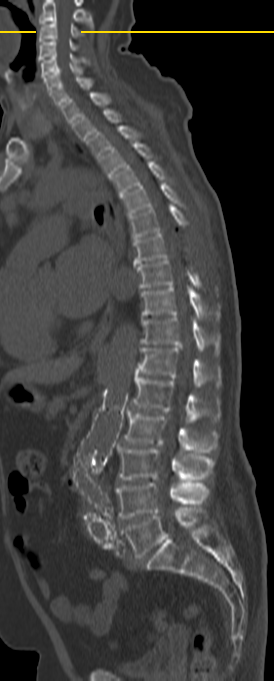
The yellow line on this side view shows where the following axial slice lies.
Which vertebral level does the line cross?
The line runs through the body of C3.
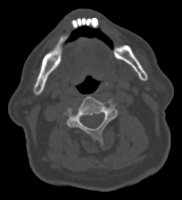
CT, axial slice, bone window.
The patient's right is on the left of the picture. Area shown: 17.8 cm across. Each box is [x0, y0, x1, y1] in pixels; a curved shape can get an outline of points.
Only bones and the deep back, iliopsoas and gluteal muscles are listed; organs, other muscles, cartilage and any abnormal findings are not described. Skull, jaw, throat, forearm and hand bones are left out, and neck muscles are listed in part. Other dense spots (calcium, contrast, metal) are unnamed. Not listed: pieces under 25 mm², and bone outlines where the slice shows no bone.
| Structure | Location |
|---|---|
| C3 vertebra | [65, 97, 116, 142] |